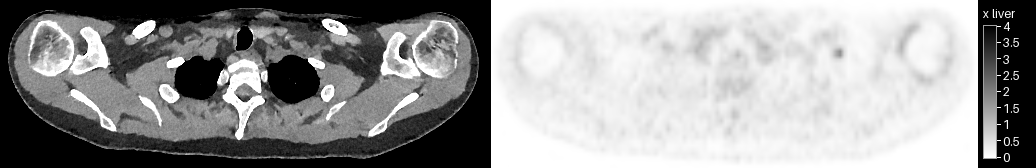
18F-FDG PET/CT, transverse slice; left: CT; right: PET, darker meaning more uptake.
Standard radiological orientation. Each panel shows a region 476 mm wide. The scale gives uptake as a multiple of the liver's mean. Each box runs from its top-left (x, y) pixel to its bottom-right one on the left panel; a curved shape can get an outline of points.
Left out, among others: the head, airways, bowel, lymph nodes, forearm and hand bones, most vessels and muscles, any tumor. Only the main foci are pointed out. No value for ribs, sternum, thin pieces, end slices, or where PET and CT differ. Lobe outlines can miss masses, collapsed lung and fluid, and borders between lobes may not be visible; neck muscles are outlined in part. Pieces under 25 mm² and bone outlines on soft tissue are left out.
Lower neck and top of the chest.
The upper lobe of the left lung is at (267, 54) to (321, 103), about 0.3 x liver. The upper lobe of the right lung is at (172, 55) to (225, 100), about 0.3 x liver. Left lobe of the thyroid at (250, 24) to (269, 39). Right lobe of the thyroid: (226, 26) to (234, 36). The left paraspinal muscles are at (248, 109) to (277, 135), about 0.3 x liver. The right paraspinal muscles are at (205, 104) to (237, 131), about 0.4 x liver. Left clavicle: (319, 17) to (346, 33). The right clavicle is at (135, 18) to (159, 36). Left humerus, (413, 20) to (458, 77), about 0.2 x liver. Right humerus, (29, 20) to (74, 77), about 0.1 x liver. Left scapula (382, 32) to (423, 79) and outline (407, 94) (417, 94) (417, 97) (391, 114) (381, 133) (365, 139) (365, 135) (377, 126) and (330, 103) to (344, 116): about 0.3 x liver. Right scapula, (67, 26) to (106, 74) and outline (72, 91) (83, 92) (91, 98) (103, 114) (120, 130) (120, 133) (109, 131) (101, 122) (97, 110) (72, 96) and (138, 97) to (160, 125), about 0.4 x liver. Vertebrae (parts of two levels) (238, 61) to (245, 65) and (229, 67) to (260, 91) and outline (230, 95) (234, 95) (242, 104) (248, 104) (252, 98) (263, 100) (249, 115) (238, 140) (238, 112) (226, 102): about 0.7 x liver. Right ribs: (166, 56) to (184, 66) and (219, 72) to (227, 83) and (158, 84) to (176, 101). Left ribs: (308, 58) to (324, 68) and (262, 72) to (266, 79) and (323, 84) to (334, 100).